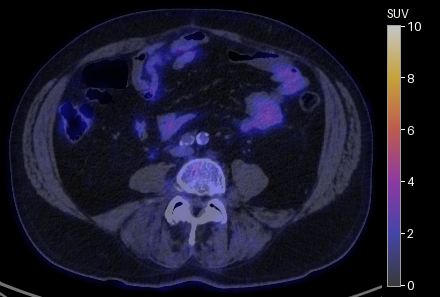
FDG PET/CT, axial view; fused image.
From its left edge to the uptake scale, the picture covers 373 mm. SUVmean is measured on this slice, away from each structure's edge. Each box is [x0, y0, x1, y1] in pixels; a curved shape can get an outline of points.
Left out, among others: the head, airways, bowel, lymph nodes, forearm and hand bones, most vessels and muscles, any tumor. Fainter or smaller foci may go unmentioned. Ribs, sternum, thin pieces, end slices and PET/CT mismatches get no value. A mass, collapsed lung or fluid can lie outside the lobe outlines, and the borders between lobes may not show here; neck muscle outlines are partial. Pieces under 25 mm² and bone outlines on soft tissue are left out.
The slice passes through the abdomen.
| Structure | Location | Uptake |
|---|---|---|
| left common iliac artery | [196, 133, 208, 145] | - |
| right common iliac artery | [180, 134, 194, 146] | - |
| left deep back muscles | [201, 216, 266, 266] | SUVmean about 0.8 |
| right deep back muscles | [124, 211, 185, 264] | SUVmean about 0.7 |
| left psoas | [232, 162, 264, 198] | SUVmean about 0.6 |
| right psoas | [133, 164, 168, 192] | SUVmean about 0.5 |
| vertebrae (parts of two levels) | [177, 159, 225, 194] and [165, 198, 180, 221] and [213, 200, 225, 220] and outline 183,202 192,218 198,219 207,207 212,207 220,213 223,220 211,219 197,224 194,242 191,244 191,223 186,219 175,221 173,218 174,210 | SUVmean about 1.9 |